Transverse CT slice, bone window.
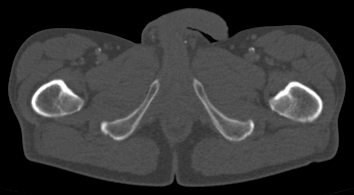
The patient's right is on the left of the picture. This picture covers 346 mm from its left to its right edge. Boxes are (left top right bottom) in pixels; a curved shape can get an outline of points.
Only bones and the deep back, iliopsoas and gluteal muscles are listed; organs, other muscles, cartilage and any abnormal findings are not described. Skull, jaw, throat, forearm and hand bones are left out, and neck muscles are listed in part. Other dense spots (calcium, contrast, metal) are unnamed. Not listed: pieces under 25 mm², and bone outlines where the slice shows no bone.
The slice passes through the pelvis.
Left inferior pubic (ischiopubic) ramus and ischium at outline 194,78 202,84 209,102 221,114 234,120 253,121 253,133 239,142 226,139 195,93. The right inferior pubic (ischiopubic) ramus and ischium are at outline 155,80 159,81 156,94 125,139 114,140 101,131 103,121 130,115 143,102. Left femur at (269 80 323 122). The right femur is at (31 78 83 117). The left gluteus maximus is at (194 129 322 174). The right gluteus maximus is at (36 125 156 171). The left iliopsoas is at (271 72 286 84). The right iliopsoas is at (69 73 78 83).